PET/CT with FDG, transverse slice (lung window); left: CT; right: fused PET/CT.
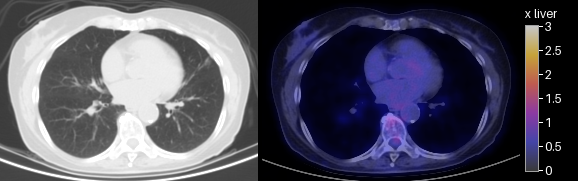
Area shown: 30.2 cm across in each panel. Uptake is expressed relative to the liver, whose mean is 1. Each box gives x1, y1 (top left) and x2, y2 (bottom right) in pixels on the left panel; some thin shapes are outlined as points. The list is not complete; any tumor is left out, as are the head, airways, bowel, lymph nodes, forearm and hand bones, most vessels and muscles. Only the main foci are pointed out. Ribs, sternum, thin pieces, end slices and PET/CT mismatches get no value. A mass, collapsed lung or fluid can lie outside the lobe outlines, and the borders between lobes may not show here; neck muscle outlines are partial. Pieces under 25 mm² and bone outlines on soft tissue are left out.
Thoracic level.
| Structure | Location | Uptake |
|---|---|---|
| left lower lobe | x1=146 y1=75 x2=223 y2=153 | mean uptake 0.2 times the liver's |
| right lower lobe | x1=38 y1=91 x2=124 y2=158 | mean uptake 0.2 times the liver's |
| right middle lobe | x1=40 y1=27 x2=128 y2=97 | mean uptake 0.2 times the liver's |
| left upper lobe | outline 146,29 168,29 190,37 212,57 218,65 219,74 179,90 184,74 181,57 167,42 142,32 | mean uptake 0.1 times the liver's |
| right upper lobe | outline 91,25 85,45 80,51 47,62 56,48 | - |
| myocardium | x1=148 y1=57 x2=181 y2=91 | - |
| left atrium | x1=113 y1=76 x2=160 y2=104 | mean uptake 0.7 times the liver's |
| right atrium | x1=101 y1=48 x2=124 y2=81 | mean uptake 0.6 times the liver's |
| left ventricle | x1=143 y1=65 x2=168 y2=85 | - |
| right ventricle | x1=129 y1=39 x2=165 y2=61 | mean uptake 0.5 times the liver's |
| aorta | x1=138 y1=104 x2=158 y2=122 and x1=125 y1=63 x2=140 y2=76 | mean uptake 0.6 times the liver's |
| left deep back muscles | x1=135 y1=155 x2=164 y2=167 | - |
| right deep back muscles | x1=103 y1=156 x2=127 y2=167 | - |
| sternum | x1=120 y1=20 x2=140 y2=29 | - |
| vertebrae (parts of two levels) | x1=110 y1=114 x2=155 y2=158 and x1=128 y1=153 x2=136 y2=160 | - |
| right ribs | x1=52 y1=38 x2=64 y2=49 and x1=37 y1=61 x2=44 y2=73 and x1=33 y1=87 x2=37 y2=103 and x1=39 y1=121 x2=52 y2=146 and x1=88 y1=137 x2=119 y2=161 | - |
| left ribs | x1=198 y1=40 x2=208 y2=49 and x1=215 y1=55 x2=222 y2=65 and x1=224 y1=77 x2=228 y2=93 and x1=215 y1=111 x2=225 y2=136 and x1=146 y1=137 x2=185 y2=158 | - |